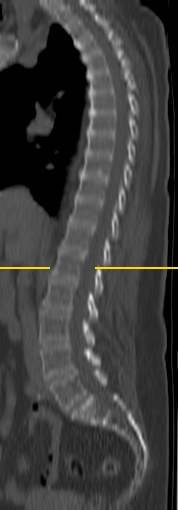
The yellow line on this side view shows where the following axial slice lies.
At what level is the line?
The line crosses the L1 vertebral body.
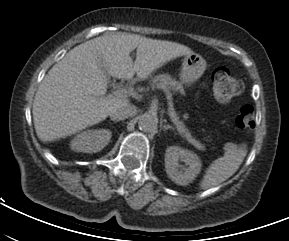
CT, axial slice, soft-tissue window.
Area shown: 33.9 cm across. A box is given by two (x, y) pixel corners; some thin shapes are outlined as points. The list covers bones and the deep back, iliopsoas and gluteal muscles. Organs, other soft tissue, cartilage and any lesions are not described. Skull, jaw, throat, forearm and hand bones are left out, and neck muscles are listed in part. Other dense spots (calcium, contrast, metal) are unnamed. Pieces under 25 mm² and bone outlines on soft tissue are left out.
The part of T12 is at (118, 188)-(122, 193). L1: outline (133, 133) (143, 135) (148, 142) (144, 170) (155, 180) (147, 178) (140, 183) (133, 171) (140, 167) (140, 162) (130, 154) (119, 159) (123, 167) (113, 172) (106, 165) (95, 161) (113, 160) (124, 139). The left rib 8 is at (252, 85)-(258, 99). The left rib 9 is at (256, 113)-(260, 123). Left rib 10: (247, 151)-(254, 163). Left rib 11: (202, 187)-(218, 196). The left rib 12 is at (165, 189)-(178, 194). Right rib 8 at (56, 50)-(64, 59). Right rib 9: (38, 70)-(43, 81). Right rib 10 at (26, 108)-(29, 123). The right rib 11 is at (45, 153)-(57, 164). The right rib 12 is at (76, 162)-(87, 164). Left paraspinal muscles at (129, 183)-(179, 213). Right paraspinal muscles at (62, 170)-(116, 198).